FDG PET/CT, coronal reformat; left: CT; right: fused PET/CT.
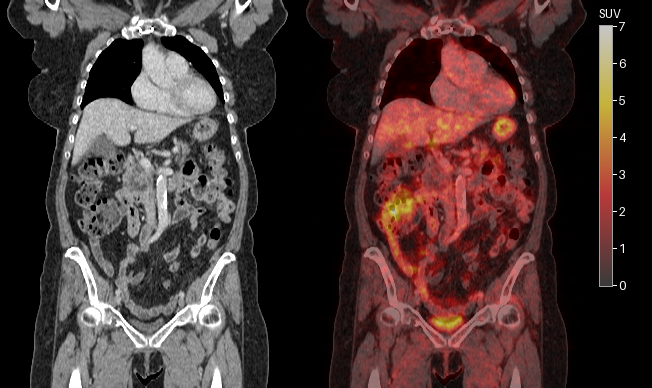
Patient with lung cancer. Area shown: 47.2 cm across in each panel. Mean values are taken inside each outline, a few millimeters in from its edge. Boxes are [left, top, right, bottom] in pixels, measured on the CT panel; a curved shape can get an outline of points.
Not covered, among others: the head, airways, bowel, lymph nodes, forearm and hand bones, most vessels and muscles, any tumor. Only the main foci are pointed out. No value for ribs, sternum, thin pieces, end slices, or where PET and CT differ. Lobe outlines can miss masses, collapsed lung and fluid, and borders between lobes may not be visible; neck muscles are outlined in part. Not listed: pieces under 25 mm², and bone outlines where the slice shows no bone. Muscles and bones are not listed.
The plane lies in the front part of the trunk.
| Structure | Location | Uptake |
|---|---|---|
| bladder | [130, 319, 162, 331] | SUV up to 5.7 here |
| gallbladder | [89, 135, 116, 156] | mean SUV 2.2, below the liver |
| liver | [71, 97, 189, 166] | mean SUV 2.6 |
| middle lobe of the right lung | [81, 75, 135, 106] | mean SUV 0.5, well below the liver |
| upper lobe of the left lung | outline 175,36 185,37 192,45 201,49 212,62 221,84 223,100 217,95 213,86 206,80 206,77 190,61 181,55 179,51 167,48 161,40 162,37 | mean SUV 0.5, well below the liver |
| upper lobe of the right lung | [89, 39, 142, 74] | mean SUV 0.5, well below the liver |
| pancreas | [129, 163, 149, 186] and [177, 142, 189, 164] | mean SUV 1.9, below the liver |
| stomach with its contents | [192, 118, 217, 141] | mean SUV 3.4, above the liver |
| heart muscle | [166, 73, 216, 115] | mean SUV 1.8, below the liver |
| right atrium | [131, 71, 159, 110] | mean SUV 1.6, below the liver |
| left ventricle | [181, 81, 210, 110] and [168, 84, 172, 89] | mean SUV 1.9, below the liver |
| right ventricle | outline 161,88 165,90 170,106 175,111 186,115 167,115 166,113 158,113 151,110 | mean SUV 1.8, below the liver |
| aorta | [142, 45, 170, 85] and [156, 171, 167, 226] | mean SUV 2.0, below the liver |
| left external iliac or femoral artery | [178, 291, 183, 297] | - |
| right common iliac artery | [145, 227, 161, 243] | - |
| right external iliac artery | [115, 289, 119, 293] | - |
| left external iliac or femoral vein | [178, 298, 183, 306] | - |
| right external iliac or femoral vein | [115, 294, 120, 305] | - |
| IVC | [143, 197, 155, 228] | - |
| portal or splenic vein | [138, 157, 150, 168] and [172, 146, 177, 153] and [129, 127, 136, 130] | mean SUV 2.1, below the liver |
| right ventricular outflow tract where it becomes the main pulmonary artery | [166, 52, 187, 78] | mean SUV 1.6, below the liver |
There is increased uptake outside the named organs at [87, 199, 112, 220] and [84, 214, 86, 216] (brightest of these: SUV up to 6.5 here).